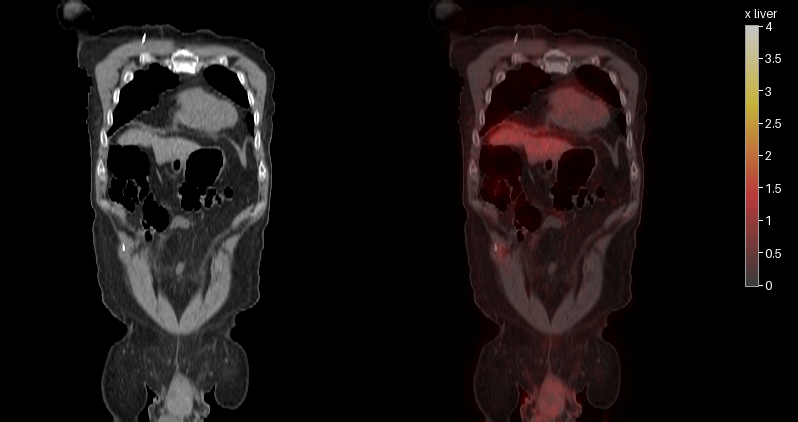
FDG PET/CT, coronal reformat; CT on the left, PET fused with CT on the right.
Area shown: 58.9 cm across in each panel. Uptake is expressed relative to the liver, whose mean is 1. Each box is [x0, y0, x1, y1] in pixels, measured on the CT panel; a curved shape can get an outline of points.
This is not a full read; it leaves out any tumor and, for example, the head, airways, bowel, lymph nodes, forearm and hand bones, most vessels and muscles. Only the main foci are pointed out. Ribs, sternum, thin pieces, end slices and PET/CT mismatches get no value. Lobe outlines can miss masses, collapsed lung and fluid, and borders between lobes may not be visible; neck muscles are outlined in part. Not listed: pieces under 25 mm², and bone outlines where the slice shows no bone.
The plane lies in the front part of the trunk.
Anatomy and uptake:
- Liver: [118, 128, 200, 165]; mean uptake on this slice 0.8 times the whole liver's mean
- Right middle lobe: [108, 91, 157, 133]; mean uptake 0.2 times the liver's
- Left upper lobe: [205, 66, 248, 105] and [246, 113, 253, 133]; mean uptake 0.1 times the liver's
- Right upper lobe: [121, 66, 177, 93]
- Stomach: [172, 147, 225, 183]; mean uptake 0.2 times the liver's
- Myocardium: [216, 103, 237, 124]
- Left ventricle: [225, 113, 230, 118]
- Right ventricle: [177, 88, 222, 130]; mean uptake 0.5 times the liver's
- Sternum: [171, 50, 198, 74]
- Right ribs: [140, 56, 143, 62] and [125, 72, 132, 80] and [114, 91, 118, 102] and [108, 113, 112, 124] and [101, 131, 106, 143] and [97, 159, 103, 171]
- Left ribs: [222, 56, 226, 65] and [238, 72, 243, 83] and [248, 91, 253, 105] and [254, 113, 258, 124] and [255, 134, 259, 149] and [260, 163, 264, 177]